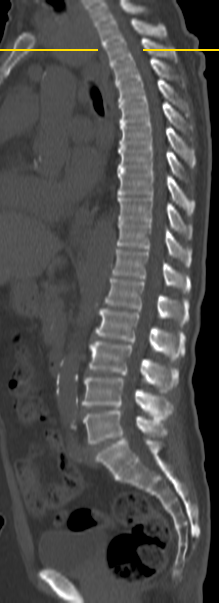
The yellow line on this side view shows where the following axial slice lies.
The slice is at T3.
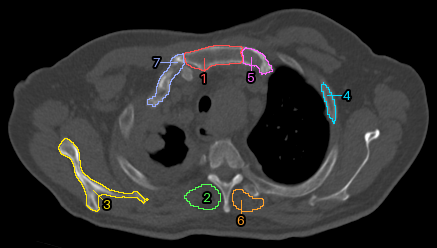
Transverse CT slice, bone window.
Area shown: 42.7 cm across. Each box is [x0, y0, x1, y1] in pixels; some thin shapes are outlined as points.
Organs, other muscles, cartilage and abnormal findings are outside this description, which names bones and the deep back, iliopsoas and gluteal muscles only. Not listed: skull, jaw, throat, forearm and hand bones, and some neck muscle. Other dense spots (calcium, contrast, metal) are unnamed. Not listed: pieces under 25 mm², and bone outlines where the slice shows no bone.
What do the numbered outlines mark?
1: sternum
2: right deep back muscles
3: right scapula
4: left 3rd rib
5: left 1st rib
6: left deep back muscles
7: right 1st rib
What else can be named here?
T3 vertebra: [209, 141, 243, 169] and outline 209,175 215,175 224,182 229,182 232,179 240,181 229,190 228,211 224,211 223,192 207,178
Part of T4: [244, 184, 257, 195] and [233, 175, 242, 180]
Left 2nd rib: [279, 55, 303, 72]
Left 4th rib: outline 333,149 335,158 331,169 322,183 306,194 292,197 261,191 243,172 245,165 257,178 277,186 300,186 316,174
Right 2nd rib: [119, 105, 132, 137]
Right 3rd rib: outline 119,158 125,159 130,166 145,176 146,180 157,189 147,188 133,180 122,168 and [201, 156, 205, 163]
Right clavicle: [179, 67, 192, 80]
Left scapula: outline 375,129 379,131 379,135 370,142 368,158 350,183 348,196 343,200 325,199 312,203 310,198 313,195 328,196 349,181 366,156 364,135